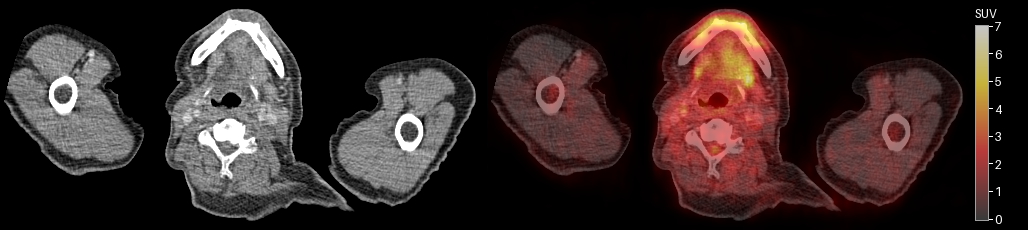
18F-FDG PET/CT, transverse slice; left: CT; right: fused PET/CT.
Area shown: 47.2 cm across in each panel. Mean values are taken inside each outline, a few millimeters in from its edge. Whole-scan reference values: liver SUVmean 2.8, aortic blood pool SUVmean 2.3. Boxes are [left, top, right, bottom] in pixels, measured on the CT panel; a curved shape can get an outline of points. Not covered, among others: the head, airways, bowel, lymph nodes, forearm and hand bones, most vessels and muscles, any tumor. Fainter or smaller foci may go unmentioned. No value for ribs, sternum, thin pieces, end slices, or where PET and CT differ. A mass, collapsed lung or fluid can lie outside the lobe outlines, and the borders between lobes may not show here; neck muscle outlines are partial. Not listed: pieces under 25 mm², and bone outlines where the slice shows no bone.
Level of the middle cervical spine.
On this slice:
Left deep back muscles (part): [234, 164, 251, 183]
Left humerus: [395, 113, 422, 151]; SUVmean 1.1
Right humerus: [49, 75, 76, 113]; SUVmean 1.2
Cervical vertebrae (parts of two levels): [215, 120, 240, 137] and outline 214,126 223,138 230,137 243,126 242,139 254,138 256,143 254,151 240,152 228,164 231,177 227,174 221,176 223,164 217,153 208,143 201,143 198,139 200,133 207,130 221,155 227,157 236,152 240,143 215,139; SUVmean 1.4
There is a focus of increased uptake at the level of the middle of the neck, over 4 cm in front of the spine (peak SUV 6.1 in this picture), at [236, 49, 266, 87]. Increased uptake at the level of the middle of the neck, over 4 cm in front of the spine covers [209, 17, 272, 45] (peak SUV 5.8 in this picture). Focal uptake at the level of the middle of the neck, over 4 cm in front of the spine, at [208, 68, 213, 76]: peak SUV 4.6 in this picture.